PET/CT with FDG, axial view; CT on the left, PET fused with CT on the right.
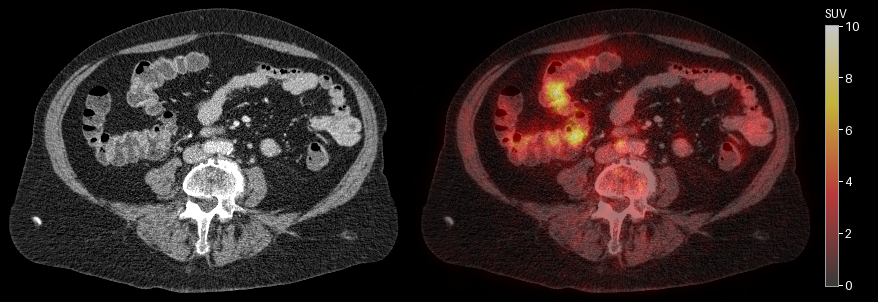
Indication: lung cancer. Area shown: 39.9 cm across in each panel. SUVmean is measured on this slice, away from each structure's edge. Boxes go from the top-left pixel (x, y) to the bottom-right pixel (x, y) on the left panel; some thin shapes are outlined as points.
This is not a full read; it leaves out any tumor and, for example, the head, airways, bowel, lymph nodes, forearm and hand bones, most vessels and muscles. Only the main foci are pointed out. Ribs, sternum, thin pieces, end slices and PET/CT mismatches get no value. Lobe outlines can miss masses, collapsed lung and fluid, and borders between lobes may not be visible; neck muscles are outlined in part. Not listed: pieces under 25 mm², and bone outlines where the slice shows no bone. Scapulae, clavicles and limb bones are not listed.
Abdomen.
Aorta: (216, 140) to (233, 153). Right iliac artery at (205, 142) to (216, 151). IVC at (183, 146) to (201, 162). Left paraspinal muscles (211, 219) to (268, 262): mean SUV 1.3. The right paraspinal muscles are at (139, 213) to (195, 258), mean SUV 1.3. The left psoas muscle is at (246, 168) to (264, 205), mean SUV 1.3. Right psoas muscle (148, 160) to (179, 196): mean SUV 1.6. The vertebra is at (180, 159) to (244, 253), mean SUV 3.0.
Further areas of uptake in the abdomen or pelvis: (133, 118) to (175, 146), (133, 79) to (156, 113), (109, 137) to (117, 145), (99, 142) to (106, 147) and (162, 108) to (168, 112); highest among them: SUV up to 8.8 here.